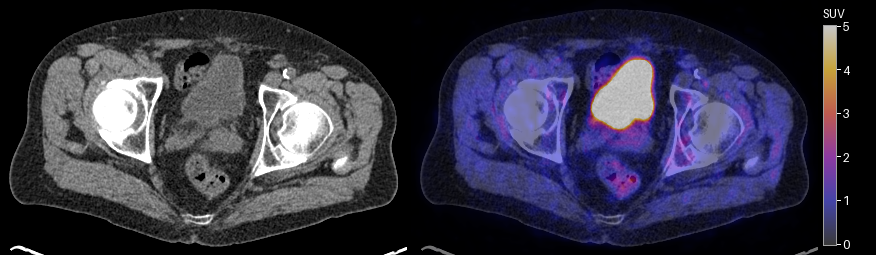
PET/CT with FDG, axial slice; left: CT; right: fused PET/CT.
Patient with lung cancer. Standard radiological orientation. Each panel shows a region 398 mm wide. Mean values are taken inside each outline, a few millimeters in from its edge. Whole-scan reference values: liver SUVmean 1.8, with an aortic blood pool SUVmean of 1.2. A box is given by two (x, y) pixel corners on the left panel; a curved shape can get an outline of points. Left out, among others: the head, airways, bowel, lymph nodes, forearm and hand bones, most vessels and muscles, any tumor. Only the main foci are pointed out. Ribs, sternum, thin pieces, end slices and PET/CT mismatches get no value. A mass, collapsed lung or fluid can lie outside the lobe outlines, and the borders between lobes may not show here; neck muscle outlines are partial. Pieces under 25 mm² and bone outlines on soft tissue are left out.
Pelvic level.
Outlined structures:
- Bladder: (181, 55)-(245, 125); peak above the display maximum of SUV 5
- Left external iliac or femoral artery: (283, 66)-(296, 79)
- Right external iliac or femoral artery: (137, 54)-(148, 65)
- Left external iliac or femoral vein: (264, 71)-(282, 85)
- Right external iliac or femoral vein: (146, 62)-(160, 75)
- Left gluteus maximus: (229, 170)-(367, 224); mean SUV 0.7
- Right gluteus maximus: (47, 150)-(170, 219); mean SUV 0.7
- Left gluteus medius: (357, 125)-(367, 139) and (345, 159)-(357, 170)
- Right gluteus medius: (41, 76)-(76, 149); mean SUV 0.9
- Left gluteus minimus: (335, 111)-(351, 145)
- Right gluteus minimus: outline (74, 90) (77, 91) (86, 121) (99, 137) (97, 144) (86, 139) (75, 124) (69, 109); mean SUV 0.9
- Left iliopsoas muscle: (289, 73)-(330, 96); mean SUV 0.8
- Right iliopsoas muscle: (94, 50)-(142, 76); mean SUV 0.8
- Left pelvic bone around the acetabulum: (251, 85)-(305, 176); mean SUV 1.1
- Right pelvic bone around the acetabulum: (101, 77)-(162, 162); mean SUV 0.9
- Coccyx or lowest sacrum: (188, 214)-(211, 224)
- Left femur: (277, 101)-(332, 157) and (334, 157)-(346, 168); mean SUV 0.5
- Right femur: (91, 88)-(137, 131); mean SUV 0.6